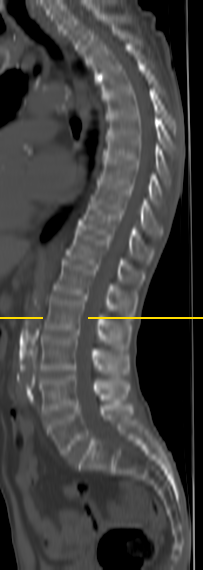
Sagittal CT along the spine; the yellow line, broken over the vertebra, marks the level of the next picture.
The slice is at L2.
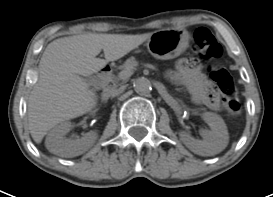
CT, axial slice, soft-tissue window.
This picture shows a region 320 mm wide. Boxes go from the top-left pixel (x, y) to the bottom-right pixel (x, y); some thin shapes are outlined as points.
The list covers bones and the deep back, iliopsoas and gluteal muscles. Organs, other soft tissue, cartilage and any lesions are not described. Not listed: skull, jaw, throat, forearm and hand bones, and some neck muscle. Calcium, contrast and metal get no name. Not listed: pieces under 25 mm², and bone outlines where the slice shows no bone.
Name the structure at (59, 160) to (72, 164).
Right rib 12.
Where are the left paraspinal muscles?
At (145, 146) to (200, 177).
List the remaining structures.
Right paraspinal muscles: (77, 150) to (133, 177)
L2: outline (134, 97) (151, 103) (155, 131) (174, 143) (162, 141) (153, 146) (144, 141) (139, 150) (133, 142) (124, 146) (115, 143) (102, 144) (121, 132) (121, 108)
Right rib 10: (19, 98) to (25, 115)
Right psoas muscle: (106, 114) to (116, 134)
Left psoas muscle: (159, 110) to (169, 132)
Left rib 12: (205, 159) to (217, 163)
Right rib 9: (26, 77) to (33, 83)
Left rib 9: (240, 68) to (249, 81)
Left rib 10: (247, 100) to (254, 114)
Part of L1: (136, 163) to (140, 170)
Left rib 11: (236, 137) to (245, 149)
Right rib 11: (27, 142) to (37, 155)